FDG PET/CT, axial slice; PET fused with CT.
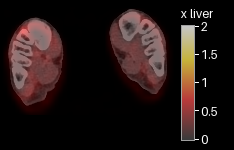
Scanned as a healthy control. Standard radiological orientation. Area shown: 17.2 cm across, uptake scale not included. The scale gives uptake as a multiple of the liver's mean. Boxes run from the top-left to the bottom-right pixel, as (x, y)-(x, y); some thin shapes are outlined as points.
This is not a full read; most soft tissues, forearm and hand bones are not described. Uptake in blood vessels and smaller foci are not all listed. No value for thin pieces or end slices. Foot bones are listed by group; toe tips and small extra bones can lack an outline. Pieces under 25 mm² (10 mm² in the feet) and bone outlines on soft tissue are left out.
Ankle or foot level.
Left metatarsals (119, 12)-(163, 76): about 0.1 x liver. Right metatarsals, (12, 21)-(51, 88), about 0.2 x liver.